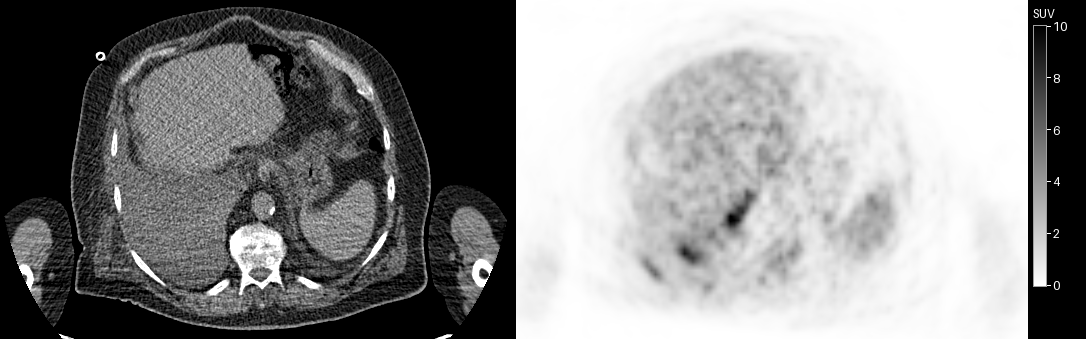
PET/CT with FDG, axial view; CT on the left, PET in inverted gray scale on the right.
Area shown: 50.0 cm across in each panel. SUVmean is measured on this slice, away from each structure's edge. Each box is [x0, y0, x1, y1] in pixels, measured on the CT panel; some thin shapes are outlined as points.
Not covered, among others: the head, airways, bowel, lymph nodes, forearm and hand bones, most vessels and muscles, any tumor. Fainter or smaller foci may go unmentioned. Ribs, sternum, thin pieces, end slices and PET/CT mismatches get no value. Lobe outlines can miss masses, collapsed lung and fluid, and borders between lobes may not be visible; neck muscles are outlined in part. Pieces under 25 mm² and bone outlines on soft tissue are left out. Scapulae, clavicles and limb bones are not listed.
Abdomen.
[{"structure": "liver", "location": "[135, 43, 285, 176]", "uptake": "mean SUV 2.8 outside the focus"}, {"structure": "upper lobe of the left lung", "location": "[371, 140, 377, 149]"}, {"structure": "spleen", "location": "[298, 180, 374, 260]", "uptake": "mean SUV 2.8"}, {"structure": "stomach with its contents", "location": "[278, 133, 333, 207]", "uptake": "mean SUV 1.7; in or next to it: SUV up to 4.2 here"}, {"structure": "aorta", "location": "[251, 191, 274, 219]", "uptake": "mean SUV 2.0"}, {"structure": "IVC", "location": "[215, 150, 234, 164]"}, {"structure": "left paraspinal muscles", "location": "[268, 284, 320, 309]", "uptake": "mean SUV 0.8"}, {"structure": "right paraspinal muscles", "location": "[201, 288, 257, 312]", "uptake": "mean SUV 1.0"}, {"structure": "vertebra", "location": "[230, 232, 283, 292]", "uptake": "mean SUV 2.9"}, {"structure": "right ribs", "location": "[112, 133, 116, 155] and [115, 187, 120, 212] and [132, 251, 163, 284] and [207, 280, 228, 294]"}, {"structure": "left ribs", "location": "[357, 87, 373, 98] and [385, 130, 388, 149] and [388, 177, 393, 199] and [361, 234, 385, 266] and [298, 276, 317, 287]"}]
Focal uptake in the lower chest or upper abdomen, right of the midline, at [203, 188, 240, 235]: peak above the display maximum of SUV 10. A focus of increased uptake lies in the lower chest or upper abdomen, right of the midline, at [159, 237, 190, 265]; SUV up to 8.9 here. Focal uptake in the lower chest or upper abdomen, right of the midline, next to a right rib, at [128, 259, 144, 278]: SUV up to 5.9 here. A focus of increased uptake lies in the lower chest or upper abdomen, near the midline, at [251, 167, 259, 175]; SUV up to 5.4 here. Focal uptake in the lower chest or upper abdomen, right of the midline, at [187, 228, 206, 246]: SUV up to 5.4 here. A focus of increased uptake lies in the liver, at [250, 121, 266, 137]; SUV up to 4.9 here.
There is increased uptake at [242, 148, 258, 164] (SUV up to 4.5 here).